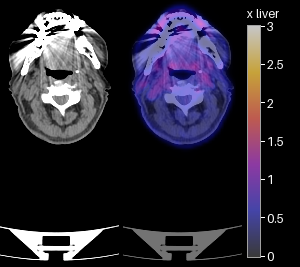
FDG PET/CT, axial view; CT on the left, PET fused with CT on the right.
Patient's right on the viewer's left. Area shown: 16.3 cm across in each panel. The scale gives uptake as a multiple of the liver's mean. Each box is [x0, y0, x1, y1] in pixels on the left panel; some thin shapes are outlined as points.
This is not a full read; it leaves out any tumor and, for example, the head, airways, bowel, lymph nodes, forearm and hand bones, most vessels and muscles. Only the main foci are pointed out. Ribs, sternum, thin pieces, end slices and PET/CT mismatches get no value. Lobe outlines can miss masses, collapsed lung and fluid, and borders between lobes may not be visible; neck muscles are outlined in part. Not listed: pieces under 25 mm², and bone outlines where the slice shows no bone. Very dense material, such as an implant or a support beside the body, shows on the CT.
Level of the upper cervical spine.
Cervical vertebra, [42, 84, 81, 115], about 0.5 x liver.